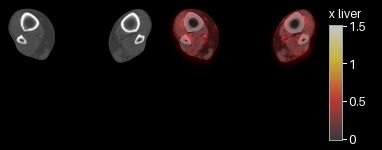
PET/CT with FDG, axial slice (bone window); CT on the left, PET fused with CT on the right.
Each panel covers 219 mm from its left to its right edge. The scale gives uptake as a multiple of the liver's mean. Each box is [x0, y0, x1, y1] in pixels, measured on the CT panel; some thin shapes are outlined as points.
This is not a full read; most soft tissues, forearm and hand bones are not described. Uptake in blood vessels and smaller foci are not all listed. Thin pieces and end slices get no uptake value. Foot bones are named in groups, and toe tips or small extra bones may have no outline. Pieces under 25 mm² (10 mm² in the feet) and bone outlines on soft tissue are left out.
Lower legs.
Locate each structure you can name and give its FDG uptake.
On this slice:
Left fibula: [134, 33, 144, 44]
Right fibula: [17, 34, 26, 44]
Left tibia: [120, 12, 140, 33]; mean uptake 0.1 times the liver's
Right tibia: [20, 12, 38, 31]; mean uptake 0.1 times the liver's